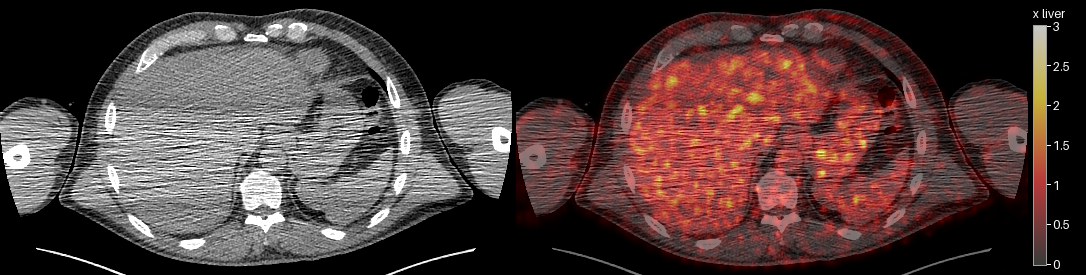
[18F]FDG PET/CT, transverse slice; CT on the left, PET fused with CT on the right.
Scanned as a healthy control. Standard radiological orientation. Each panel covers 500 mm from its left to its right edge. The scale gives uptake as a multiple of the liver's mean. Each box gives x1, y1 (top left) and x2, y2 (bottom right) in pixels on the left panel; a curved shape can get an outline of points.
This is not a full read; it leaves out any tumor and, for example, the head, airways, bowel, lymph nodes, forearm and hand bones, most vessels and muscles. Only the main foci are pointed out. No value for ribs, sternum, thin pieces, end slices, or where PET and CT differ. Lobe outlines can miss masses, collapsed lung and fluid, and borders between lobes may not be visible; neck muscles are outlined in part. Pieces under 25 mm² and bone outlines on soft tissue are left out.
The slice passes through the abdomen.
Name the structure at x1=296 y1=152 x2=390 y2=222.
Spleen, mean uptake 0.8 times the liver's.
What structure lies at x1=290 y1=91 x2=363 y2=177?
Stomach, mean uptake 1.0 times the liver's; in or next to it: peak uptake 2.7 times the liver's mean.
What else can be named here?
Right deep back muscles: x1=211 y1=227 x2=262 y2=252; mean uptake 0.3 times the liver's
Liver: x1=116 y1=49 x2=312 y2=232; mean uptake on this slice 1.0 times the whole liver's mean
Left upper lobe: x1=370 y1=69 x2=383 y2=85
Left ribs: x1=388 y1=78 x2=399 y2=106 and x1=401 y1=132 x2=410 y2=152 and x1=395 y1=173 x2=405 y2=192 and x1=369 y1=209 x2=388 y2=226 and x1=323 y1=230 x2=344 y2=238
Right ribs: x1=137 y1=54 x2=154 y2=71 and x1=106 y1=104 x2=114 y2=129 and x1=107 y1=165 x2=119 y2=191 and x1=129 y1=215 x2=153 y2=237 and x1=180 y1=239 x2=203 y2=248
Sternum: x1=245 y1=34 x2=266 y2=41
Vertebra: x1=241 y1=169 x2=280 y2=209 and x1=246 y1=215 x2=283 y2=231; mean uptake 0.7 times the liver's
Right humerus: x1=3 y1=144 x2=30 y2=168; mean uptake 0.2 times the liver's
Right ventricle: x1=304 y1=53 x2=323 y2=69
Left humerus: x1=491 y1=127 x2=510 y2=151; mean uptake 0.2 times the liver's
Aorta: x1=261 y1=147 x2=287 y2=170; mean uptake 0.8 times the liver's
Inferior vena cava: x1=236 y1=141 x2=246 y2=153
Left deep back muscles: x1=271 y1=224 x2=322 y2=249; mean uptake 0.3 times the liver's